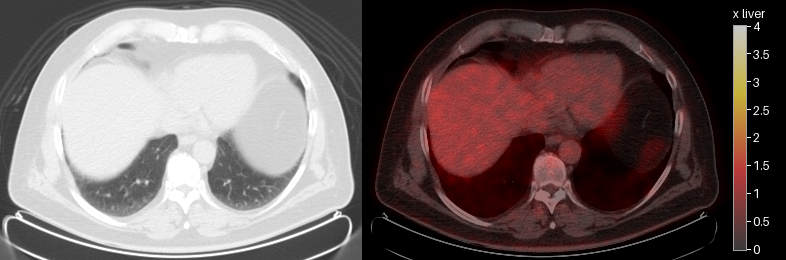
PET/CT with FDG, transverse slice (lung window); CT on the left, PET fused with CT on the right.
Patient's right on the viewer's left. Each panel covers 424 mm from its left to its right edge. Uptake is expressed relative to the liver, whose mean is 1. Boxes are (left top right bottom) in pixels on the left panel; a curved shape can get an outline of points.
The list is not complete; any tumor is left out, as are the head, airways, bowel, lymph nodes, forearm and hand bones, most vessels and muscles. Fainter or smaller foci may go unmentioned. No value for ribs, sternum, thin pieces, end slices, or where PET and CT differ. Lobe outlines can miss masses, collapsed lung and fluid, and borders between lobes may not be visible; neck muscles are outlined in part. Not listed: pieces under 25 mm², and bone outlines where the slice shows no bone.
Level of the lung bases and upper abdomen.
[{"structure": "liver", "location": "(61 64 163 175)", "uptake": "mean uptake on this slice 1.1 times the whole liver's mean"}, {"structure": "left lower lobe", "location": "(208 129 303 210)", "uptake": "mean uptake 0.3 times the liver's"}, {"structure": "right lower lobe", "location": "(66 135 177 217)", "uptake": "mean uptake 0.5 times the liver's"}, {"structure": "right middle lobe", "location": "(118 44 134 49)"}, {"structure": "left upper lobe", "location": "(287 72 304 94)"}, {"structure": "myocardium", "location": "(199 56 258 130)", "uptake": "mean uptake 0.7 times the liver's"}, {"structure": "right atrium", "location": "(166 95 192 122)"}, {"structure": "left ventricle", "location": "outline 241,64 249,67 246,84 228,108 217,115 215,110 226,98 231,75"}, {"structure": "right ventricle", "location": "(168 54 237 108)", "uptake": "mean uptake 0.8 times the liver's"}, {"structure": "aorta", "location": "(193 140 215 163)", "uptake": "mean uptake 0.8 times the liver's"}, {"structure": "inferior vena cava", "location": "(161 114 181 132)"}, {"structure": "left deep back muscles", "location": "(189 204 225 229)", "uptake": "mean uptake 0.3 times the liver's"}, {"structure": "right deep back muscles", "location": "(146 205 180 232)", "uptake": "mean uptake 0.4 times the liver's"}, {"structure": "sternum", "location": "(172 28 197 42)"}, {"structure": "vertebrae (parts of three levels)", "location": "(168 155 198 184) and (171 191 183 197) and (190 191 197 194) and (170 195 198 211) and (184 223 188 227)"}, {"structure": "right ribs", "location": "(55 76 65 103) and (54 128 62 156) and (165 183 171 197) and outline 72,192 94,210 112,220 125,224 117,226 97,218 79,204"}, {"structure": "left ribs", "location": "(271 46 286 62) and (300 71 310 89) and (309 110 316 135) and outline 302,166 304,166 304,168 299,178 288,193 274,206 260,213 270,207 281,196 and (199 181 210 202)"}]